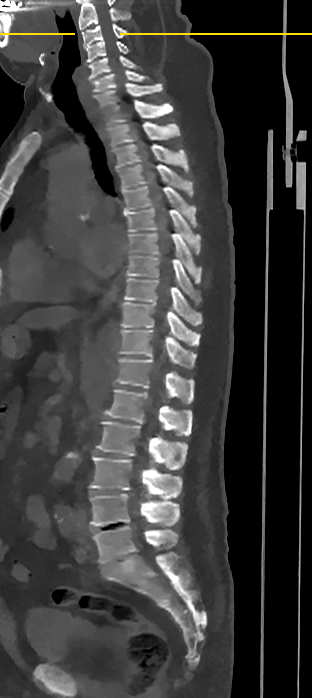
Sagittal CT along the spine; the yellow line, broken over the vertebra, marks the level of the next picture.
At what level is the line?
The line crosses the C3 vertebral body.
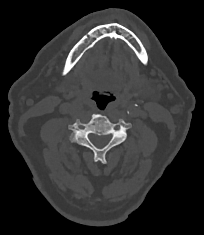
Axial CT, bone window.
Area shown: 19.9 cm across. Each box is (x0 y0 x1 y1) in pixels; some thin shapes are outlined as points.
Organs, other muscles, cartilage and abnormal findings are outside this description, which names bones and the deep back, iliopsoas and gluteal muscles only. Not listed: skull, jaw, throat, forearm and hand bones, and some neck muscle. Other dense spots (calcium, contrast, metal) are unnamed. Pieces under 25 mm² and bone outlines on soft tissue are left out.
Labeled structures:
- C3 vertebra: (68 114 130 162)